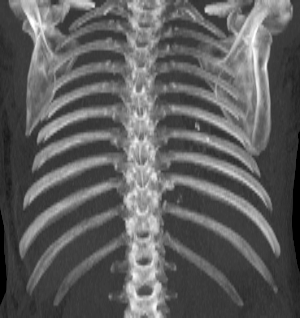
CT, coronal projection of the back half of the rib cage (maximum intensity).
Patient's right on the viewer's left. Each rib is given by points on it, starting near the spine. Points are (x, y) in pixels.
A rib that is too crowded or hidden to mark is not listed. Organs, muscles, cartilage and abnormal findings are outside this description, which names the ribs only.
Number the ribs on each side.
Left 1st rib: (178, 4)
Right 2nd rib: (74, 26)
Left 2nd rib: (176, 16) (215, 31)
Right 3rd rib: (116, 27) (94, 27) (73, 35)
Left 3rd rib: (173, 33) (193, 34) (212, 40)
Right 4th rib: (113, 44) (92, 46)
Left 4th rib: (170, 50) (191, 52)
Right 5th rib: (111, 67) (90, 69) (69, 77)
Left 5th rib: (169, 66) (190, 69)
Right 6th rib: (110, 86) (89, 89) (68, 98)
Left 6th rib: (168, 88) (189, 89) (210, 97)
Right 7th rib: (111, 111) (90, 112) (69, 118)
Left 7th rib: (169, 108) (190, 111) (211, 119)
Right 8th rib: (112, 136) (91, 137) (70, 142)
Left 8th rib: (170, 132) (191, 135) (212, 142)
Right 9th rib: (112, 158) (92, 162) (71, 170)
Left 9th rib: (171, 157) (192, 158) (213, 165)
Right 10th rib: (113, 183) (93, 191) (72, 201)
Left 10th rib: (171, 180) (192, 183) (213, 191)
Right 11th rib: (114, 212) (94, 221) (73, 233)
Left 11th rib: (172, 208) (194, 216) (215, 226)
Right 12th rib: (115, 243) (95, 257) (74, 274)
Left 12th rib: (173, 243) (195, 258) (216, 274)